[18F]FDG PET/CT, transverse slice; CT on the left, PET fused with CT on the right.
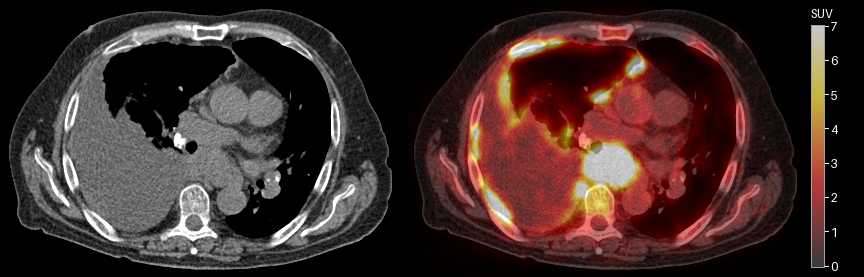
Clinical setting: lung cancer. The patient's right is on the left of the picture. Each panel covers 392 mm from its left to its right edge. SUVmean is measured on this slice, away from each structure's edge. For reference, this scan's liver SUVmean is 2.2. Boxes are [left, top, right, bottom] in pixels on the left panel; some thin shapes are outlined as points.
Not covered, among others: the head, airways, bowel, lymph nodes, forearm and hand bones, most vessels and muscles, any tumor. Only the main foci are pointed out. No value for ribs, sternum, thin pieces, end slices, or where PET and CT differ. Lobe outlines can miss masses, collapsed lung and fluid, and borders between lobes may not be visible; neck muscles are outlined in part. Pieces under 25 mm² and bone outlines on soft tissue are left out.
The slice passes through the chest.
On this slice:
- Left lower lobe: [225, 185, 306, 238]; SUVmean 0.8, well below the liver
- Left upper lobe: [233, 37, 329, 193]; SUVmean 0.7, well below the liver
- Left atrium: [207, 170, 221, 177]
- Aorta: [210, 85, 247, 123] and [216, 184, 246, 215]; SUVmean 2.0, similar to the liver
- Pulmonary artery: [182, 119, 234, 144] and [250, 90, 280, 124] and [268, 181, 280, 195]; SUVmean 1.6, below the liver
- Left deep back muscles: [198, 239, 235, 255]; SUVmean 0.9
- Right deep back muscles: [152, 236, 187, 254]; SUVmean 1.0
- Left scapula: [301, 185, 354, 235]
- Right scapula: outline 37,152 50,165 53,182 68,204 54,192 48,174 35,158
- Sternum: [191, 25, 227, 39]
- Vertebrae (parts of two levels): [160, 186, 216, 240] and [191, 247, 195, 254]
- Right ribs: [104, 42, 118, 53] and [65, 94, 77, 130] and [64, 154, 78, 190] and outline 85,211 90,211 103,219 114,230 114,234 123,240 110,240 102,235 88,221
- Left ribs: [296, 44, 312, 58] and [332, 102, 338, 146] and [315, 162, 331, 193] and outline 302,215 304,216 303,221 291,235 288,235 280,243 272,246 268,244 273,240 275,233
Increased uptake in the chest, near the midline, next to the pulmonary artery and the spine covers [153, 139, 237, 223] (peak above SUV 7, the top of the scale). There is a focus of increased uptake in the chest, left of the midline, next to the left upper lobe (peak above SUV 7, the top of the scale), at [218, 53, 242, 79]. A focus of increased uptake lies in the chest, right of the midline, next to a right rib, at [74, 174, 108, 225]; peak above SUV 7, the top of the scale. An area of increased uptake lies in the chest, right of the midline, covering [91, 37, 163, 134]; peak above SUV 7, the top of the scale. There is a focus of increased uptake in the chest, near the midline, next to the aorta (peak above SUV 7, the top of the scale), at [183, 78, 217, 108]. Focal uptake in the chest, right of the midline, next to a right rib, at [63, 123, 76, 163]: peak above SUV 7, the top of the scale.